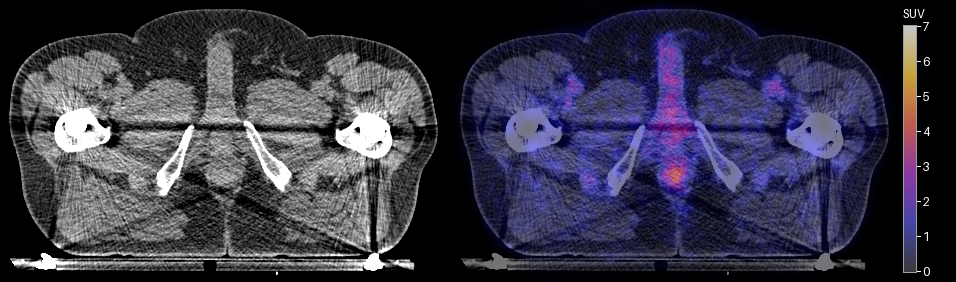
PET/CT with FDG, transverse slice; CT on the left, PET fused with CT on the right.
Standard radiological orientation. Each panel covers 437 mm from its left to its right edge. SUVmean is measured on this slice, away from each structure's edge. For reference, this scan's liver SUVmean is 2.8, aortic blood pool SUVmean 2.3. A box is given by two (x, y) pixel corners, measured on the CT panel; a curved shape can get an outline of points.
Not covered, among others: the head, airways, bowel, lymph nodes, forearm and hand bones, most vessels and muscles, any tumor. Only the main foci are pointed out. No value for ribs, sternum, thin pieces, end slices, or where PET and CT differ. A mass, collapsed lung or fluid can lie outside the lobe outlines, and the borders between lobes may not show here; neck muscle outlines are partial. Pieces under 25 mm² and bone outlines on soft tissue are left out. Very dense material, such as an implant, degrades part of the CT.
Pelvic level.
Anatomy and uptake:
Left gluteus maximus: (284, 179)-(383, 236); mean SUV 0.6
Right gluteus maximus: (62, 171)-(183, 238); mean SUV 0.7
Left ischiopubic ramus and ischium: outline (245, 120) (254, 126) (267, 152) (289, 171) (283, 189) (276, 187) (264, 172) (245, 133); mean SUV 0.8
Right ischiopubic ramus and ischium: outline (191, 125) (192, 133) (177, 178) (162, 195) (156, 176) (175, 155) (185, 130); mean SUV 1.0
Left femur: (336, 111)-(391, 158); mean SUV 0.7
Right femur: (54, 108)-(108, 152); mean SUV 0.7